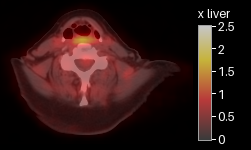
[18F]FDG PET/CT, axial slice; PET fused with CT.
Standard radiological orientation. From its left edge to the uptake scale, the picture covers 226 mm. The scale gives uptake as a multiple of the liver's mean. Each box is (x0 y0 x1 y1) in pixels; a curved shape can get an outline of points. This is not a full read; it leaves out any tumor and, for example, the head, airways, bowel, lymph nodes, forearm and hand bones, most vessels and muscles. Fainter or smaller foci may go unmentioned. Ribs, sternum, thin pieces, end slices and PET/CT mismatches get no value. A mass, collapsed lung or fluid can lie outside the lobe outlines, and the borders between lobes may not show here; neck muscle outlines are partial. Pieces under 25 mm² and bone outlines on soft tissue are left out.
Middle of the neck.
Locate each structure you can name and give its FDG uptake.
[{"structure": "left deep back muscles (part)", "location": "(91 83 106 100)"}, {"structure": "right deep back muscles (part)", "location": "(58 85 72 97)"}, {"structure": "cervical vertebrae (parts of four levels)", "location": "(78 43 90 48) and (61 48 106 73) and (78 73 91 92) and (80 97 86 105)"}]
Focal uptake in the middle of the neck, near the midline, next to the spine, at (76 37 90 42): peak uptake 1.7 times the liver's mean.